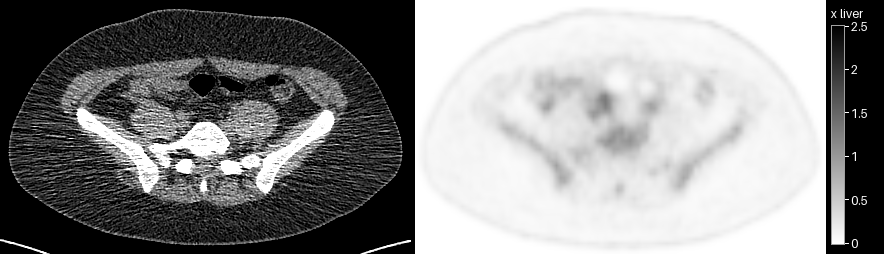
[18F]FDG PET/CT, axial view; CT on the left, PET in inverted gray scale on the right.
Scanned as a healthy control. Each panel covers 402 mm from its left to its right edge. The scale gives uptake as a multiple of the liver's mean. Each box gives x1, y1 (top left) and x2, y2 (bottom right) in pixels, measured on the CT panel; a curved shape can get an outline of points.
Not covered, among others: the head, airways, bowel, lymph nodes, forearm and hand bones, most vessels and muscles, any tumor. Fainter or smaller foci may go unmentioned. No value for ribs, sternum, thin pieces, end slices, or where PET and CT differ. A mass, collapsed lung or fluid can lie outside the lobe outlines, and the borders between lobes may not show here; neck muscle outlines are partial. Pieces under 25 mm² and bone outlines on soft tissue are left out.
Level of the iliac crests.
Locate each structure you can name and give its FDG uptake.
On this slice:
Right iliac artery: x1=175 y1=108 x2=185 y2=116
Left iliac vein: x1=220 y1=120 x2=232 y2=135
Right iliac vein: x1=177 y1=116 x2=188 y2=127
Left deep back muscles: x1=212 y1=179 x2=254 y2=204; mean uptake 0.2 times the liver's
Right deep back muscles: x1=158 y1=173 x2=199 y2=201; mean uptake 0.2 times the liver's
Right gluteus maximus: x1=124 y1=177 x2=132 y2=184
Left gluteus medius: outline 314,140 322,140 319,149 296,172 280,178 278,171 281,166; mean uptake 0.2 times the liver's
Right gluteus medius: outline 93,136 106,140 128,156 136,168 134,172 129,172 118,164 93,141; mean uptake 0.2 times the liver's
Left psoas: x1=227 y1=102 x2=276 y2=138; mean uptake 0.3 times the liver's
Left iliacus: outline 310,116 313,116 311,122 288,142 277,149 267,147 300,120
Right iliopsoas: x1=98 y1=103 x2=176 y2=142; mean uptake 0.3 times the liver's
Left ilium: outline 324,110 333,113 334,121 329,130 279,166 268,192 260,190 257,176 263,160 293,142; mean uptake 0.6 times the liver's
Right ilium: outline 80,106 116,134 137,143 156,165 159,176 149,192 144,190 137,165 128,155 78,122 76,110; mean uptake 0.6 times the liver's
Sacrum: x1=221 y1=154 x2=262 y2=170 and x1=149 y1=143 x2=171 y2=167 and x1=180 y1=160 x2=191 y2=167
Vertebra: x1=166 y1=122 x2=228 y2=155 and x1=180 y1=168 x2=189 y2=173 and x1=223 y1=170 x2=231 y2=173 and x1=201 y1=180 x2=205 y2=190; mean uptake 0.9 times the liver's